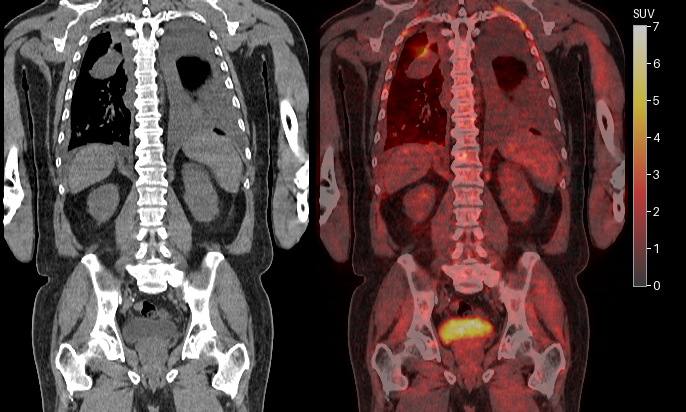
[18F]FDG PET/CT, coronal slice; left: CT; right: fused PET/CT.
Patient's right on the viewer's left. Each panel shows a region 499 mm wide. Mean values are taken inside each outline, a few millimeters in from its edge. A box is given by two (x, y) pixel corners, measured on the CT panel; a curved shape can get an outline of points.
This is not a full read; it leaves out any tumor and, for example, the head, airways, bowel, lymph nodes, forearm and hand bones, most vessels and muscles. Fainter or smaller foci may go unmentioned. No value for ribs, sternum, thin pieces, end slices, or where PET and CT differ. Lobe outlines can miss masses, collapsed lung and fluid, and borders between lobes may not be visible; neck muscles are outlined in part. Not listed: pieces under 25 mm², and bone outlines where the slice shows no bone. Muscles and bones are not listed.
The plane lies in the back part of the trunk.
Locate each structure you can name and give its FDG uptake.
On this slice:
Urinary bladder: (123, 318)-(175, 342); peak SUV 6.7 in this picture
Left kidney: (183, 163)-(217, 220); SUVmean 1.7
Right kidney: (87, 184)-(118, 222); SUVmean 1.6
Liver: (68, 144)-(114, 192); SUVmean 1.6
Left lower lobe: (176, 56)-(209, 91) and (213, 127)-(223, 134); SUVmean 0.9
Right lower lobe: (68, 64)-(130, 149); SUVmean 1.1
Right upper lobe: outline (102, 34) (107, 34) (110, 42) (103, 46) (95, 47) (98, 53) (97, 51) (95, 52) (94, 61) (93, 59) (90, 68) (85, 65) (81, 72) (80, 67) (91, 39) and (117, 45)-(120, 50)
Spleen: (182, 133)-(242, 192); SUVmean 1.8
Aorta: (159, 77)-(164, 98)
A focus of increased uptake lies in the chest, left of the midline, next to a left rib, at (199, 21)-(210, 29); peak SUV 4.3 in this picture. There is a focus of increased uptake in the lower neck or upper chest, left of the midline, next to a left rib (peak SUV 4.1 in this picture), at (178, 6)-(189, 12). A focus of increased uptake lies in the chest, right of the midline, next to a right rib, at (85, 30)-(92, 36); peak SUV 4.1 in this picture. Focal uptake in the chest, right of the midline, next to the right upper lobe, at (97, 43)-(114, 57): peak SUV 4.0 in this picture. Focal uptake in the chest, left of the midline, next to a left rib, at (214, 41)-(217, 46): peak SUV 2.6 in this picture.